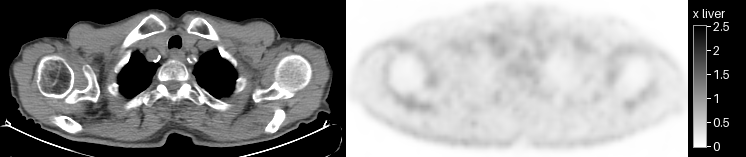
FDG PET/CT, axial view; CT on the left, PET in inverted gray scale on the right.
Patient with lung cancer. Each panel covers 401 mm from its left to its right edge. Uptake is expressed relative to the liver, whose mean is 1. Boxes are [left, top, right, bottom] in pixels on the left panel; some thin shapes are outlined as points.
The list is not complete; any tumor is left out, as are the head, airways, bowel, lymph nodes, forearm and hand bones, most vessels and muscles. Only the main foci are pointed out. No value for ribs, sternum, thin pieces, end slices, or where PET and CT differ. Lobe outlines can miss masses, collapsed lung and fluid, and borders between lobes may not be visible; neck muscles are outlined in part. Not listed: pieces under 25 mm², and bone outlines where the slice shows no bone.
Level of the thoracic inlet.
The left upper lobe is at [195, 50, 235, 98], mean uptake 0.2 times the liver's. Right upper lobe, [118, 53, 158, 96], mean uptake 0.3 times the liver's. Left thyroid lobe: [175, 31, 194, 50]. Right thyroid lobe: [156, 31, 174, 53]. Left deep back muscles, [177, 101, 203, 123], mean uptake 0.3 times the liver's. The right deep back muscles are at [145, 100, 168, 122], mean uptake 0.3 times the liver's. Left clavicle, [188, 19, 220, 41], mean uptake 0.4 times the liver's. Right clavicle, [122, 16, 164, 49], mean uptake 0.4 times the liver's. The left humerus is at [275, 54, 311, 94], mean uptake 0.1 times the liver's. The right humerus is at [37, 56, 74, 99], mean uptake 0.2 times the liver's. Left scapula [253, 82, 292, 101] and [266, 109, 285, 131]: mean uptake 0.3 times the liver's. The right scapula is at [64, 67, 99, 103] and [52, 115, 80, 131], mean uptake 0.3 times the liver's. Vertebrae (parts of two levels) [158, 60, 187, 80] and [180, 84, 202, 104] and [158, 85, 165, 90] and [158, 89, 183, 100] and [144, 91, 159, 105]: mean uptake 0.7 times the liver's. Right ribs: [116, 55, 128, 72] and [110, 84, 118, 94] and [127, 94, 142, 106]. The left ribs are at [219, 49, 235, 65] and [236, 79, 244, 91] and outline 197,86 226,105 223,108 215,108 209,105 202,99.